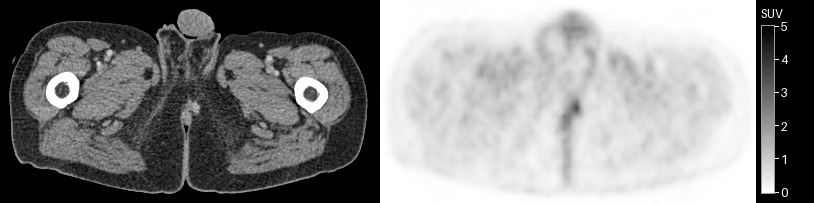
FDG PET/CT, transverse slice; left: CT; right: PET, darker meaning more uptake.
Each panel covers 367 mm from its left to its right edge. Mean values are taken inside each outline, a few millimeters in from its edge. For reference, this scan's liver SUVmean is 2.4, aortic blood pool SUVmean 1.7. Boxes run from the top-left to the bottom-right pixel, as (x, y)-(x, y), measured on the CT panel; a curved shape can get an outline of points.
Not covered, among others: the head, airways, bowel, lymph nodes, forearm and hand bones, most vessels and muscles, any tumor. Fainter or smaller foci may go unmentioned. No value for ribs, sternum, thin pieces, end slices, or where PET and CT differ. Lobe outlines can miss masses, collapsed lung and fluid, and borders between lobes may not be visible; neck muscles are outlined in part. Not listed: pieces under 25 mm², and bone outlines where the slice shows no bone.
Upper thighs.
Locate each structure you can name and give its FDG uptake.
Left gluteus maximus (234, 125)-(321, 171): SUVmean 0.6. The right gluteus maximus is at (43, 121)-(139, 171), SUVmean 0.6. Left femur, (294, 77)-(327, 112), SUVmean 0.8. The right femur is at (46, 72)-(78, 107), SUVmean 0.9.